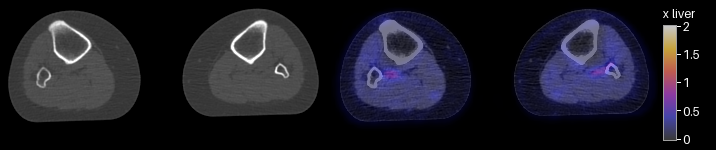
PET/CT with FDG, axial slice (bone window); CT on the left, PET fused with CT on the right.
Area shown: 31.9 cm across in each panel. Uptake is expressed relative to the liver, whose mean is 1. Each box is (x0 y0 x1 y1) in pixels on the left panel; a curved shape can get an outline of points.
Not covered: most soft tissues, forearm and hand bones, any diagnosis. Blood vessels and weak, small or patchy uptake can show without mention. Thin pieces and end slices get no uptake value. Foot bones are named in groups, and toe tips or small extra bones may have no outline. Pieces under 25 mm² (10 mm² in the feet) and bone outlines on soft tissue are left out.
Lower legs.
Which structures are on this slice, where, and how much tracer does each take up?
The left fibula is at (274 63 288 78). The right fibula is at (36 67 51 87), mean uptake 0.2 times the liver's. The left tibia is at (230 19 267 64), mean uptake 0.1 times the liver's. The right tibia is at (48 20 91 64), mean uptake 0.1 times the liver's.